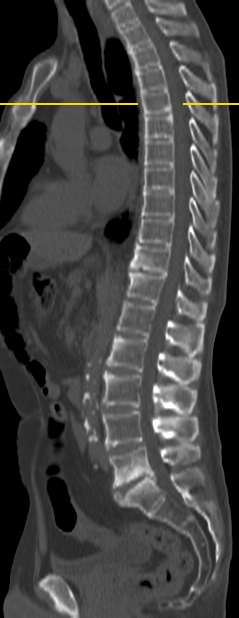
The yellow line on this side view shows where the following axial slice lies.
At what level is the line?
The line crosses the T5 vertebral body.
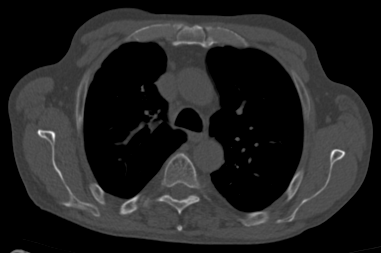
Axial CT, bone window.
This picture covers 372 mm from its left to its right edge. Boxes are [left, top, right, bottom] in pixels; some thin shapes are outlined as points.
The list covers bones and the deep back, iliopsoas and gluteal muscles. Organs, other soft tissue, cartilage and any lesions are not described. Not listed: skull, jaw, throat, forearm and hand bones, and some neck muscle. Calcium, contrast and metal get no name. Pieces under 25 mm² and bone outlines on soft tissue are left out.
On this slice:
- T5: [163, 153, 197, 187] and [155, 195, 199, 212] and [144, 199, 151, 207]
- Left rib 3: [292, 71, 310, 118]
- Left rib 4: [286, 171, 302, 201]
- Left rib 5: [238, 212, 267, 226]
- Right rib 2: [126, 34, 133, 40]
- Right rib 3: [77, 76, 88, 129]
- Right rib 4: [91, 184, 103, 203]
- Right rib 5: [121, 196, 143, 214]
- Sternum: [171, 24, 212, 46]
- Left scapula: outline 333,149 342,150 344,155 333,164 325,187 304,202 291,220 276,221 289,216 305,198 313,195 324,185 329,172 329,156
- Right scapula: outline 40,129 54,132 56,166 72,193 79,200 95,205 98,215 63,203 69,195 53,166 50,143 37,133
- Left paraspinal muscles: [184, 207, 219, 229]
- Right paraspinal muscles: [144, 205, 174, 227]